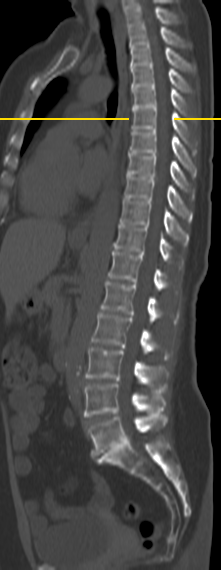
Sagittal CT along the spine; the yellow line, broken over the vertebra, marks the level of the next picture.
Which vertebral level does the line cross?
Level: T6.
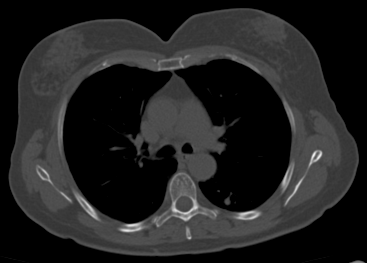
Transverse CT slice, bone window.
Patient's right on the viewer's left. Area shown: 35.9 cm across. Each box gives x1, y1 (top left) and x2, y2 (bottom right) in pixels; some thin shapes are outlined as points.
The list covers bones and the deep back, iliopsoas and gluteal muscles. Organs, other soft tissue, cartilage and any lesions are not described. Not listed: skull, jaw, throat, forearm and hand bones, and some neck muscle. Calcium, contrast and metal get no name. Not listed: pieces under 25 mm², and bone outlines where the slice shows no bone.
Structures:
- Part of T5: x1=186 y1=227 x2=191 y2=238
- T6: outline 178,173 188,174 196,186 197,204 216,214 214,218 203,213 188,219 170,216 157,226 158,217 172,205 169,185
- Left rib 3: x1=227 y1=54 x2=260 y2=73
- Left rib 4: x1=284 y1=100 x2=294 y2=132
- Left rib 5: x1=281 y1=162 x2=293 y2=193
- Left rib 6: x1=233 y1=211 x2=260 y2=219
- Right rib 3: x1=90 y1=62 x2=109 y2=73
- Right rib 4: x1=58 y1=102 x2=65 y2=153
- Right rib 5: x1=75 y1=193 x2=100 y2=221
- Right rib 6: x1=120 y1=220 x2=148 y2=232 and x1=150 y1=215 x2=159 y2=223
- Sternum: x1=155 y1=57 x2=185 y2=70
- Left scapula: x1=285 y1=150 x2=322 y2=204
- Right scapula: x1=36 y1=166 x2=70 y2=201
- Left paraspinal muscles: x1=192 y1=217 x2=223 y2=235
- Right paraspinal muscles: x1=152 y1=219 x2=183 y2=239